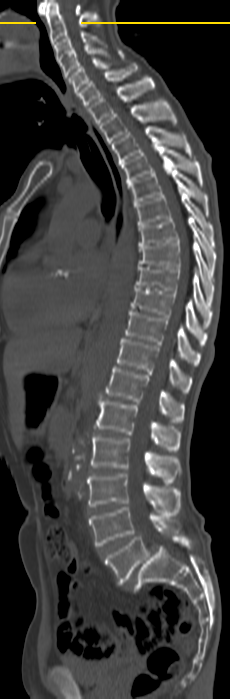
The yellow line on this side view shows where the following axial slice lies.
The line crosses the C2 vertebral body.
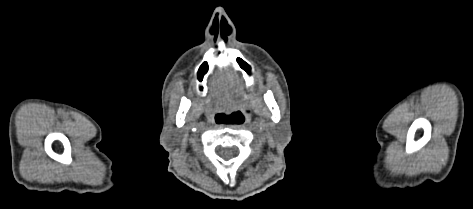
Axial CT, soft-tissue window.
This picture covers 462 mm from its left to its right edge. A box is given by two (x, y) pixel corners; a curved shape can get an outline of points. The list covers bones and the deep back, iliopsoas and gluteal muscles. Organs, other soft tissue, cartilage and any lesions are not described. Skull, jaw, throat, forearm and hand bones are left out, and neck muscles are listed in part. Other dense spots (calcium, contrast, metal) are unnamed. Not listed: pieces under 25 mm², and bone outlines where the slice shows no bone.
The C2 vertebra is at (202, 129)-(252, 185). Left humerus: (406, 117)-(430, 153). Right humerus: (44, 132)-(71, 164).